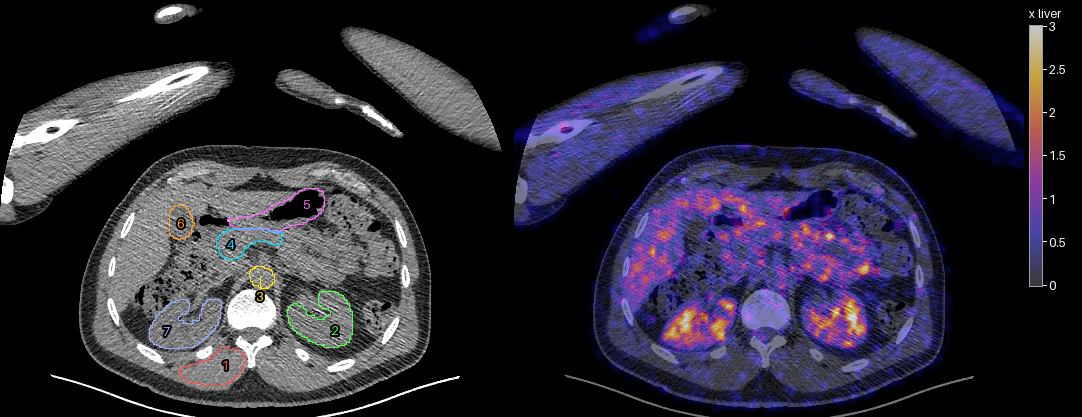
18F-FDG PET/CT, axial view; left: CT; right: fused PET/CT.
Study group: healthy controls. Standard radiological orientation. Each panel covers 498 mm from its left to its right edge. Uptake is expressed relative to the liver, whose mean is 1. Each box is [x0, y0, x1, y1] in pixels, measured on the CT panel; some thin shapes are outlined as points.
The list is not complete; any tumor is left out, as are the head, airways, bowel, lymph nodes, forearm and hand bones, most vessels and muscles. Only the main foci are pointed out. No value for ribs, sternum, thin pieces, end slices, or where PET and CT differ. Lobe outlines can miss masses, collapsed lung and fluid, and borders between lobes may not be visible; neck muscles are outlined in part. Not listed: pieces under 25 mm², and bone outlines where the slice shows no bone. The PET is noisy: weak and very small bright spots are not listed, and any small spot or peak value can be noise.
Abdomen.
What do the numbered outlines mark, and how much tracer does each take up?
1: right deep back muscles, mean uptake 0.2 times the liver's
2: left kidney, mean uptake 1.6 times the liver's
3: aorta, mean uptake 0.6 times the liver's
4: pancreas, mean uptake 0.7 times the liver's
5: stomach, mean uptake 0.5 times the liver's; in or next to it: peak uptake 2.5 times the liver's mean
6: gallbladder, mean uptake 0.2 times the liver's
7: right kidney, mean uptake 1.7 times the liver's
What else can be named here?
Left adrenal gland: [284, 268, 294, 275]
Liver: outline 195,182 203,183 207,188 220,186 229,191 294,193 263,212 237,218 219,215 209,204 200,215 192,215 186,205 173,205 168,213 169,250 165,262 120,310 113,301 112,280 116,259 136,214 156,194; here 1.0 times the whole liver's mean
Inferior vena cava: [218, 259, 241, 276]; mean uptake 0.8 times the liver's
Left deep back muscles: [258, 347, 323, 388]; mean uptake 0.2 times the liver's
Right humerus: [1, 177, 12, 203]
Vertebrae (parts of two levels): [228, 289, 274, 328] and outline 260,340 270,340 271,342 260,347 254,354 253,365 249,366 248,354 238,346 237,341 254,344; mean uptake 0.5 times the liver's
Right ribs: [121, 214, 133, 237] and [109, 258, 114, 276] and [107, 298, 117, 325] and [138, 344, 163, 363] and [197, 346, 211, 357]
Left ribs: [397, 223, 405, 246] and [401, 266, 408, 286] and [381, 318, 397, 343] and [295, 349, 308, 359] and [328, 360, 353, 371]
Increased uptake in or close to the left kidney lies at [305, 321, 317, 327], [318, 308, 325, 319] and [331, 300, 350, 334]; brightest of these: peak above 3 times the liver's mean, the top of the scale. On PET there is increased uptake at [151, 325, 164, 337], [162, 310, 180, 332] and [198, 320, 212, 339], in or next to the right kidney (highest among them: peak above 3 times the liver's mean, the top of the scale).